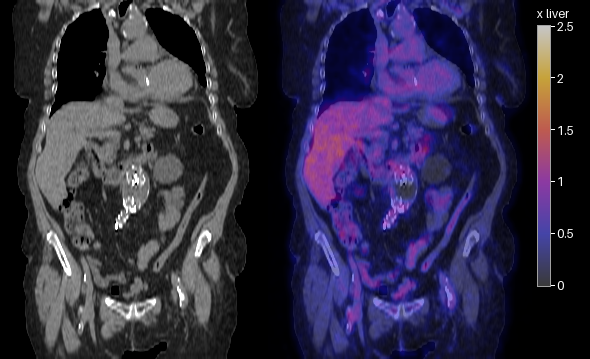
FDG PET/CT, coronal view; left: CT; right: fused PET/CT.
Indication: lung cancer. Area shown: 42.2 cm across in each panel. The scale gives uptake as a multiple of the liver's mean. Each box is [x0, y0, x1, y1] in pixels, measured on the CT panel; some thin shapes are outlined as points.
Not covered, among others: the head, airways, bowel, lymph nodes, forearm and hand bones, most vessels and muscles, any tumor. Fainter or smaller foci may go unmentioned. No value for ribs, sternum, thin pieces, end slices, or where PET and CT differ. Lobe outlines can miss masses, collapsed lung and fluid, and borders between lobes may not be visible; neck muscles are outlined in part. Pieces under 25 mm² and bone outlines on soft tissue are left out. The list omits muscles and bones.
The plane lies in the middle of the trunk.
| Structure | Location | Uptake |
|---|---|---|
| liver | outline 102,100 107,100 112,106 123,106 124,109 138,109 138,111 124,111 125,121 122,124 112,124 111,127 93,127 92,130 84,131 85,146 82,146 75,156 70,171 67,172 64,178 66,190 64,199 61,200 58,208 52,208 45,194 39,189 35,174 38,156 45,149 46,131 48,130 50,119 57,109 66,106 67,103 101,103 | mean uptake on this slice 1.0 times the whole liver's mean |
| right lower lobe | outline 67,81 77,81 82,87 86,87 87,91 91,91 94,94 93,99 67,99 66,102 61,102 58,108 51,112 51,115 51,109 56,102 57,91 60,91 | - |
| right middle lobe | [58, 62, 104, 93] | mean uptake 0.4 times the liver's |
| left upper lobe | [146, 9, 205, 83] | mean uptake 0.2 times the liver's |
| right upper lobe | [58, 9, 107, 68] | mean uptake 0.2 times the liver's |
| pancreas | [99, 137, 120, 164] and [139, 125, 155, 139] | mean uptake 0.7 times the liver's |
| stomach | [149, 106, 178, 127] | mean uptake 0.6 times the liver's |
| myocardium | outline 162,59 177,59 178,62 183,62 183,65 190,72 192,81 190,90 184,93 183,96 179,96 178,99 148,99 147,96 143,96 141,87 144,87 145,91 152,91 153,94 175,94 176,91 181,91 186,83 184,72 180,68 176,68 175,65 165,65 164,68 149,71 154,62 161,62 | mean uptake 0.5 times the liver's |
| right atrium | [106, 75, 137, 99] | mean uptake 0.7 times the liver's |
| left ventricle | [140, 66, 185, 93] | mean uptake 0.8 times the liver's |
| aorta | [122, 169, 148, 205] and [123, 16, 145, 40] and [122, 66, 134, 74] | mean uptake 0.4 times the liver's |
| left external iliac or femoral artery | [171, 275, 187, 305] | - |
| right common iliac artery | [116, 206, 127, 227] | - |
| right external iliac or femoral artery | [82, 259, 89, 283] | - |
| left femoral vein | [172, 287, 177, 302] | - |
| right external iliac or femoral vein | [85, 278, 93, 314] | - |
| inferior vena cava | [108, 97, 122, 105] | - |
| portal and splenic vein | [85, 128, 121, 136] and [135, 137, 140, 143] | mean uptake 0.8 times the liver's |
| pulmonary artery | [121, 37, 155, 61] | mean uptake 0.7 times the liver's |